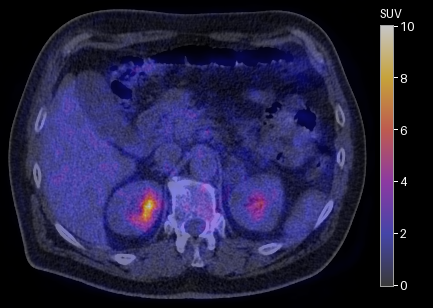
PET/CT with FDG, transverse slice; fused image.
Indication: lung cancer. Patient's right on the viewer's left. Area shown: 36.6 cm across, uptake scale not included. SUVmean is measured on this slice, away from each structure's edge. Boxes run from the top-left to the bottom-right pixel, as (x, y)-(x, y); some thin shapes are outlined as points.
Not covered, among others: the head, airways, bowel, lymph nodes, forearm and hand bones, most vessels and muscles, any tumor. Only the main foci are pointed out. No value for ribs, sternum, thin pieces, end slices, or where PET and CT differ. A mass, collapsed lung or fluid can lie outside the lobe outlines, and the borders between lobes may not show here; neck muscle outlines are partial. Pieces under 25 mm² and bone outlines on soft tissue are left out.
The slice passes through the abdomen.
Left adrenal gland at (227, 157)-(242, 174). Right adrenal gland: (152, 166)-(166, 172). Gallbladder (76, 72)-(131, 145): SUVmean 1.2, below the liver. Left kidney (229, 173)-(283, 231): SUVmean 2.1, similar to the liver. The right kidney is at (107, 180)-(162, 234), SUVmean 3.1, above the liver. Liver, (39, 75)-(135, 249), SUVmean 1.9. Pancreas (155, 100)-(203, 137) and (238, 121)-(252, 145): SUVmean 2.0, similar to the liver. Spleen, (284, 189)-(325, 233), SUVmean 1.6, below the liver. Stomach: (166, 89)-(188, 106). Aorta (190, 153)-(217, 179): SUVmean 1.8, similar to the liver. Inferior vena cava, (153, 143)-(180, 166), SUVmean 1.4, below the liver. Portal and splenic vein: (178, 115)-(217, 136). Left deep back muscles, (206, 243)-(255, 274), SUVmean 0.7. Right deep back muscles (133, 244)-(189, 277): SUVmean 0.8. Vertebrae (parts of two levels), (168, 180)-(218, 251) and (193, 248)-(203, 267), SUVmean 2.3. Right ribs: (35, 107)-(46, 129) and (33, 163)-(40, 186) and (55, 223)-(81, 246) and (165, 225)-(171, 233) and (112, 254)-(134, 263). Left ribs: (335, 104)-(343, 125) and (338, 147)-(343, 165) and (316, 200)-(332, 225) and (217, 220)-(224, 234) and (258, 243)-(282, 254).
Increased uptake in or close to the left kidney lies at (251, 197)-(264, 213); peak SUV 5.1 in this picture. On PET there is increased uptake at (131, 190)-(159, 226), in or next to the right kidney (peak above SUV 10, the top of the scale).